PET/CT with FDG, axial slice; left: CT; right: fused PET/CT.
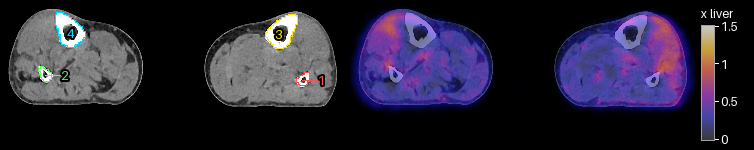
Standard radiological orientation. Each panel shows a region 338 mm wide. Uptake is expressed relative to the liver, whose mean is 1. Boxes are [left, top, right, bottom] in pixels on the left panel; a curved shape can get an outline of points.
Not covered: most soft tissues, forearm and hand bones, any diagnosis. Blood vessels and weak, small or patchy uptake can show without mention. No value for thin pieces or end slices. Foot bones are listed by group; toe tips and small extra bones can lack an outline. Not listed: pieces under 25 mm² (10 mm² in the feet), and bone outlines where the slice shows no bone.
The slice passes through the lower legs.
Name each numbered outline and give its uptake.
1: left fibula
2: right fibula
3: left tibia, mean uptake 0.2 times the liver's
4: right tibia, mean uptake 0.2 times the liver's